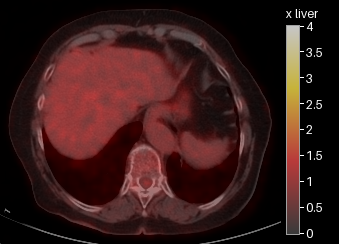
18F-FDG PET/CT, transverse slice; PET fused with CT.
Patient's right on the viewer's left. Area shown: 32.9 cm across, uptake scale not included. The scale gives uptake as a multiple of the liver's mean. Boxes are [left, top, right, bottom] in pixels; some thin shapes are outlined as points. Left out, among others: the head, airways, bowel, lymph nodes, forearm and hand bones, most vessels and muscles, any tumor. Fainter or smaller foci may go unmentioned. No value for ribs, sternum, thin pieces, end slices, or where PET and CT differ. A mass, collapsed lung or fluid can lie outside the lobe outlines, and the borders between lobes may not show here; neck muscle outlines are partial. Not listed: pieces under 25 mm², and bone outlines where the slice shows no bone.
Lower chest and upper abdomen.
| Structure | Location | Uptake |
|---|---|---|
| liver | [45, 47, 172, 156] | mean uptake on this slice 1.0 times the whole liver's mean |
| left lower lobe | [167, 148, 238, 201] | mean uptake 0.4 times the liver's |
| right lower lobe | [43, 122, 141, 203] | mean uptake 0.4 times the liver's |
| spleen | [181, 131, 226, 166] | - |
| stomach | [178, 106, 186, 118] | - |
| aorta | [146, 122, 173, 152] | mean uptake 0.8 times the liver's |
| inferior vena cava | [117, 111, 131, 123] | - |
| left deep back muscles | [149, 199, 191, 219] | mean uptake 0.4 times the liver's |
| right deep back muscles | [103, 197, 139, 220] | mean uptake 0.4 times the liver's |
| vertebrae (parts of two levels) | [129, 146, 161, 191] and [138, 191, 155, 207] | mean uptake 0.8 times the liver's |
| right ribs | [44, 69, 52, 80] and [38, 95, 43, 110] and [37, 129, 43, 149] and [120, 179, 128, 194] and [68, 196, 101, 211] | - |
| left ribs | [218, 68, 229, 79] and [235, 97, 241, 110] and [239, 133, 243, 153] and [162, 179, 173, 196] and [198, 195, 223, 209] | - |